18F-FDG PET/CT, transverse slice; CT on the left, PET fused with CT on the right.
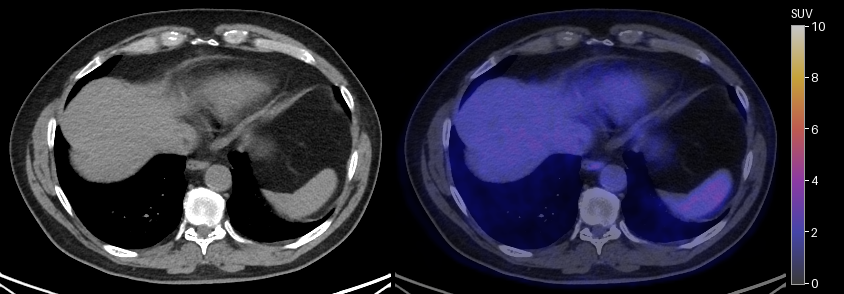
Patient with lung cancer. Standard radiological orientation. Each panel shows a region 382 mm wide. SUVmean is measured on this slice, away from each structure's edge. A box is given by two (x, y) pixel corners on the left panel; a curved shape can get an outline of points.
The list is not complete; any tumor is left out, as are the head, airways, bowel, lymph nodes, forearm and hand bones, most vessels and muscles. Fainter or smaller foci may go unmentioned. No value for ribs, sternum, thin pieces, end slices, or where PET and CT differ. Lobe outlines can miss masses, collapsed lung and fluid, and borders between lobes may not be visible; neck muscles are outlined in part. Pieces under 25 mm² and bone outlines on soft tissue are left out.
Level of the lung bases and upper abdomen.
Outlined structures:
Liver: (60, 77)-(182, 182); SUVmean 2.0
Left lower lobe: outline (233, 154) (246, 154) (249, 158) (259, 199) (271, 214) (288, 223) (310, 223) (324, 218) (323, 222) (301, 236) (272, 242) (253, 239) (237, 230) (231, 223) (227, 207) (227, 201) (234, 193) (230, 160); SUVmean 1.0, below the liver
Right lower lobe: (54, 129)-(186, 248); SUVmean 1.0, below the liver
Right middle lobe: outline (113, 57) (119, 57) (109, 70) (101, 76) (86, 80) (68, 99) (80, 78)
Left upper lobe: (334, 87)-(347, 108)
Spleen: (265, 169)-(336, 217); SUVmean 2.3, above the liver
Right ventricle: (200, 72)-(263, 120); SUVmean 1.9, similar to the liver
Aorta: (203, 164)-(232, 191); SUVmean 1.6, below the liver
Inferior vena cava: (162, 126)-(193, 154); SUVmean 2.2, similar to the liver
Left deep back muscles: (208, 242)-(268, 267); SUVmean 0.5
Right deep back muscles: (150, 243)-(199, 268); SUVmean 0.5
Vertebrae (parts of two levels): (192, 189)-(222, 206) and (185, 211)-(202, 223) and (213, 227)-(223, 234) and (186, 229)-(195, 235) and (185, 233)-(224, 252)
Right ribs: (76, 59)-(99, 79) and (48, 120)-(55, 148) and (56, 187)-(71, 214) and (177, 222)-(185, 237) and (104, 245)-(136, 256)
Left ribs: (305, 55)-(314, 63) and (342, 88)-(353, 110) and (348, 153)-(356, 179) and (224, 221)-(246, 242) and (285, 223)-(328, 248)